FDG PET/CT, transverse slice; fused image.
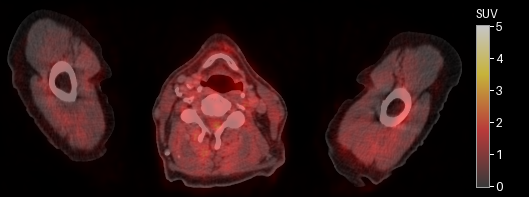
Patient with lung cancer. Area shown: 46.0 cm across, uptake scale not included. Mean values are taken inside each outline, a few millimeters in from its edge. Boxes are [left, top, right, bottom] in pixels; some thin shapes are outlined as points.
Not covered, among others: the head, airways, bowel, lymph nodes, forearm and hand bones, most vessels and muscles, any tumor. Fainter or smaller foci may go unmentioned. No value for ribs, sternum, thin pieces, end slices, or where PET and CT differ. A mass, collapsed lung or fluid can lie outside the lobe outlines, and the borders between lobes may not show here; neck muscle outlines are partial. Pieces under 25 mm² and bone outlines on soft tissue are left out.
Level of the middle cervical spine.
[{"structure": "left humerus", "location": "[380, 87, 410, 127]", "uptake": "SUVmean about 0.7"}, {"structure": "right humerus", "location": "[49, 60, 76, 102]", "uptake": "SUVmean about 0.5"}, {"structure": "cervical vertebrae (parts of two levels)", "location": "[201, 94, 229, 115] and [184, 97, 192, 103] and [181, 110, 206, 141] and [229, 111, 243, 121] and [215, 119, 243, 149]", "uptake": "SUVmean about 1.3"}]